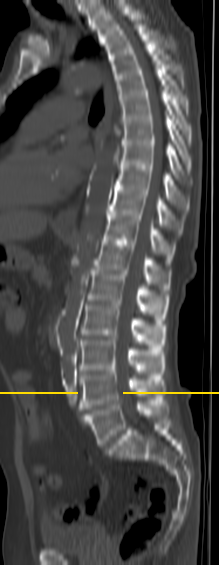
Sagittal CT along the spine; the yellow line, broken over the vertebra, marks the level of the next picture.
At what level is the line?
The line runs through the body of L4.
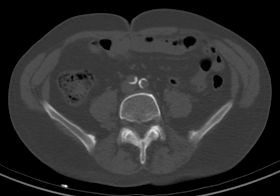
CT, axial slice, bone window.
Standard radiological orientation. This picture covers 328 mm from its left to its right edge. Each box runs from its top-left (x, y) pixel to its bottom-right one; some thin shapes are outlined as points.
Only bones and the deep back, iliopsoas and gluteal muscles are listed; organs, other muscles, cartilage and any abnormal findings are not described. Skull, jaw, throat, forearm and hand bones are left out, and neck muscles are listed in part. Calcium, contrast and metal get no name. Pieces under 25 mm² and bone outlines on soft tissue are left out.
| Structure | Location |
|---|---|
| L4 vertebra | (119, 93) to (160, 122) and outline (152, 127) (158, 132) (158, 136) (145, 148) (145, 158) (142, 163) (140, 149) (130, 142) (122, 141) (123, 136) (128, 130) (142, 139) |
| part of L5 | (117, 128) to (127, 143) and (154, 126) to (164, 138) |
| left ilium | outline (229, 102) (231, 102) (231, 106) (222, 118) (196, 140) (193, 132) (199, 130) |
| right ilium | outline (44, 101) (94, 138) (90, 151) (67, 128) (50, 117) (42, 104) |
| left deep back muscles | (149, 136) to (191, 172) |
| right deep back muscles | (95, 140) to (136, 172) |
| right gluteus medius | (58, 126) to (72, 138) |
| left psoas | (165, 90) to (189, 117) |
| right psoas | (91, 91) to (116, 124) |